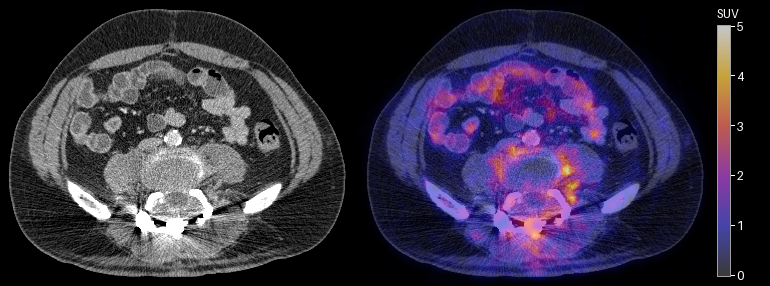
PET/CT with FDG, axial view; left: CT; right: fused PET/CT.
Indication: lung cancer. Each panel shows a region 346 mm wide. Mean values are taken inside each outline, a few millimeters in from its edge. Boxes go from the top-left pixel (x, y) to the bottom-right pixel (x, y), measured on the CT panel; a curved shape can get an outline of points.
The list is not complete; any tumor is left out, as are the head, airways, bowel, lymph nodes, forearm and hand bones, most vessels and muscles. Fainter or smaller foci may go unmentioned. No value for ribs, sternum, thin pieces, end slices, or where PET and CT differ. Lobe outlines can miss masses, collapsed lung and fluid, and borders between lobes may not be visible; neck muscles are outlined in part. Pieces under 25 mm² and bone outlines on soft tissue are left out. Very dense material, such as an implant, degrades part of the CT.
Level of the iliac crests.
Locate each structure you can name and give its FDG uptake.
[{"structure": "aorta", "location": "(164, 130) to (180, 144)"}, {"structure": "inferior vena cava", "location": "(141, 138) to (160, 148)"}, {"structure": "left deep back muscles", "location": "(184, 226) to (240, 257)", "uptake": "SUVmean 1.3"}, {"structure": "right deep back muscles", "location": "(115, 233) to (171, 260)", "uptake": "SUVmean 1.3"}, {"structure": "left psoas", "location": "(203, 144) to (243, 181)", "uptake": "SUVmean 1.2"}, {"structure": "right psoas", "location": "(106, 150) to (143, 192)", "uptake": "SUVmean 1.0"}, {"structure": "left ilium", "location": "(243, 182) to (282, 214)"}, {"structure": "right ilium", "location": "outline (66, 179) (105, 205) (111, 213) (109, 217) (103, 220) (79, 206) (67, 189)", "uptake": "SUVmean 1.3"}, {"structure": "vertebrae (parts of two levels)", "location": "(190, 189) to (206, 204) and (146, 192) to (162, 208) and (170, 204) to (192, 211)"}]
There is increased uptake at (206, 167) to (210, 173) (peak SUV 4.8 in this picture).